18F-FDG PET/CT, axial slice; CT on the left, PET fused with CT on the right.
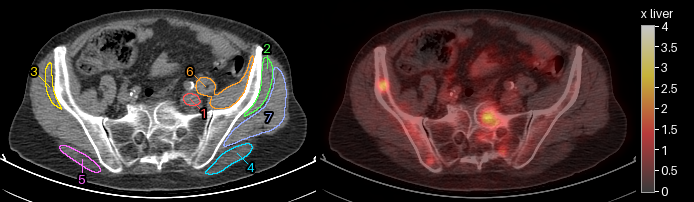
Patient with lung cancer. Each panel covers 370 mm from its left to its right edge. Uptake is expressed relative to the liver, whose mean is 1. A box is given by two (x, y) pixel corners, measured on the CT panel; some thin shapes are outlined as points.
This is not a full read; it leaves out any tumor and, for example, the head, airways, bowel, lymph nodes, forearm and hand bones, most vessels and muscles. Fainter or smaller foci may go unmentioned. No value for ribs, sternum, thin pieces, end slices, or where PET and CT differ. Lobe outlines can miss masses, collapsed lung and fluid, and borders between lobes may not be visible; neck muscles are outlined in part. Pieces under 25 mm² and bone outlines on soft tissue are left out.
Pelvis.
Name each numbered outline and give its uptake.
1: left iliac vein
2: left gluteus minimus, mean uptake 0.3 times the liver's
3: right gluteus minimus
4: left gluteus maximus, mean uptake 0.3 times the liver's
5: right gluteus maximus, mean uptake 0.3 times the liver's
6: left iliopsoas, mean uptake 0.3 times the liver's
7: left gluteus medius, mean uptake 0.3 times the liver's
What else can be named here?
Left iliac artery: (184, 82)-(194, 89)
Right iliac artery: (129, 85)-(140, 94)
Right iliac vein: (118, 91)-(129, 103)
Left deep back muscles: (169, 163)-(185, 172)
Right deep back muscles: (130, 163)-(154, 174)
Right gluteus medius: outline (36, 80) (54, 107) (86, 137) (91, 150) (78, 148) (50, 134) (39, 123) (31, 101) (31, 87); mean uptake 0.4 times the liver's
Right iliopsoas: (69, 75)-(115, 114); mean uptake 0.5 times the liver's
Left ilium: outline (258, 46) (262, 53) (260, 82) (255, 100) (234, 122) (213, 157) (203, 166) (194, 167) (212, 112) (229, 108) (245, 92); mean uptake 0.6 times the liver's
Right ilium: outline (60, 46) (65, 48) (63, 57) (69, 94) (81, 110) (93, 117) (102, 118) (101, 125) (120, 165) (118, 172) (109, 170) (100, 162) (82, 125) (64, 108) (55, 94) (54, 49); mean uptake 1.0 times the liver's
Sacrum: (103, 102)-(211, 169); mean uptake 0.7 times the liver's outside the focus
There is a focus of increased uptake in the sacrum (peak uptake 2.7 times the liver's mean), at (163, 113)-(175, 123).